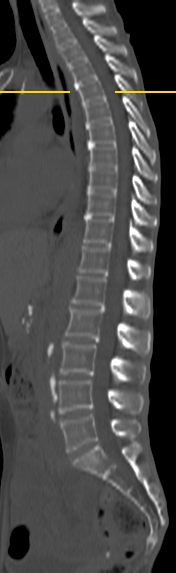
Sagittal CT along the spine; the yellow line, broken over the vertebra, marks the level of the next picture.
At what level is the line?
The line crosses the T5 vertebral body.
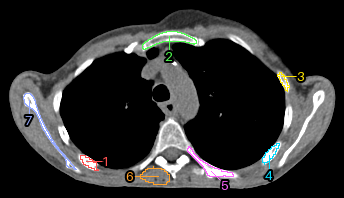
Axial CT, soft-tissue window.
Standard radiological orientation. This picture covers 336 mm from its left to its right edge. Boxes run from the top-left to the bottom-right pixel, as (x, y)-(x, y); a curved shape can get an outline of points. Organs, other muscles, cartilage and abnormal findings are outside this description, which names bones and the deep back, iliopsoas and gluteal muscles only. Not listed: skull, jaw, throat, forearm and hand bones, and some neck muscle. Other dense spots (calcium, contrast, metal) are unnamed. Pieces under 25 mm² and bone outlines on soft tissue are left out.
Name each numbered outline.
1: right 5th rib
2: sternum
3: left 3rd rib
4: left 5th rib
5: left 6th rib
6: right deep back muscles
7: right scapula
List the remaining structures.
T5 vertebra: (157, 119)-(187, 150) and (156, 159)-(186, 176)
Part of T6: (177, 155)-(187, 162) and (157, 157)-(166, 162)
Left 2nd rib: (231, 37)-(252, 51)
Left 4th rib: (284, 108)-(290, 130)
Right 1st rib: (125, 46)-(130, 53)
Right 2nd rib: (74, 60)-(92, 76)
Right 3rd rib: (54, 92)-(61, 111)
Right 4th rib: (59, 128)-(69, 144)
Right 6th rib: (137, 150)-(156, 168)
Left scapula: outline (318, 91) (323, 92) (322, 101) (298, 141) (283, 162) (279, 164) (284, 152) (295, 141) (304, 121) (310, 114) (313, 107) (313, 96)
Left deep back muscles: (177, 168)-(204, 184)